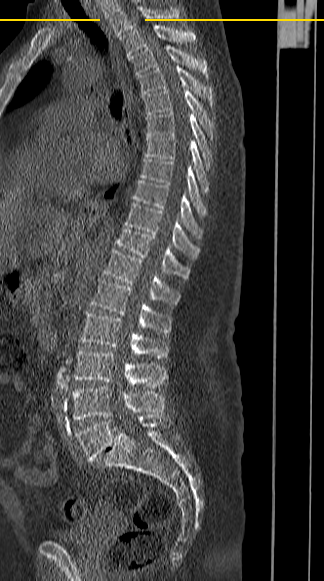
Sagittal CT along the spine; the yellow line, broken over the vertebra, marks the level of the next picture.
The line crosses the T1 vertebral body.
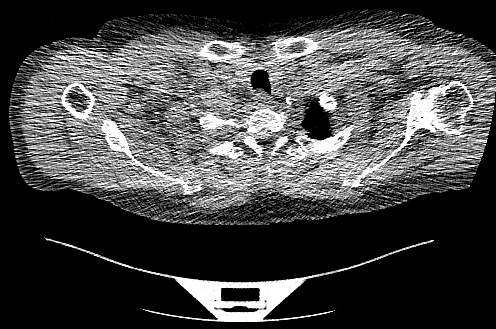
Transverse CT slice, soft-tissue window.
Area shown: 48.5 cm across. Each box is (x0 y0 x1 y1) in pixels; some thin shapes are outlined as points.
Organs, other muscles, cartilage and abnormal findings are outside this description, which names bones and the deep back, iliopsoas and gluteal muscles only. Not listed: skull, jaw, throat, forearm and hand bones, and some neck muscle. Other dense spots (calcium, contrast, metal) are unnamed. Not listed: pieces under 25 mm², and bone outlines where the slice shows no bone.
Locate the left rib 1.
At (320 94 336 107).
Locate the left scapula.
Outline 419,92 422,95 421,110 435,130 418,129 381,167 366,175 358,185 350,184 365,169 378,164 399,147 404,138 410,99.
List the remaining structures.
Left rib 2: (296 128 350 152)
Right clavicle: (198 41 242 60)
Left clavicle: (275 37 319 59)
Right rib 1: (199 115 219 128) and (221 120 244 125)
T1: (249 109 282 132) and (246 140 261 155)
Right scapula: outline 108,119 123,134 138,162 165,175 181,177 189,187 198,188 186,192 178,184 138,165 125,153 111,149 101,130 103,122
Left humerus: (422 81 472 134)
Left paraspinal muscles: (272 154 303 187)
Right humerus: (61 82 94 120)
Right paraspinal muscles: (229 152 260 185)
Right rib 2: (210 142 232 154)
Part of T2: (287 146 305 157) and (230 147 242 157)